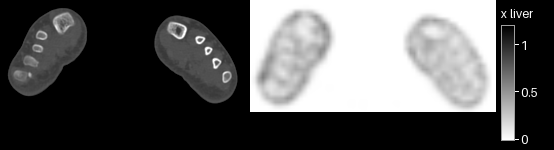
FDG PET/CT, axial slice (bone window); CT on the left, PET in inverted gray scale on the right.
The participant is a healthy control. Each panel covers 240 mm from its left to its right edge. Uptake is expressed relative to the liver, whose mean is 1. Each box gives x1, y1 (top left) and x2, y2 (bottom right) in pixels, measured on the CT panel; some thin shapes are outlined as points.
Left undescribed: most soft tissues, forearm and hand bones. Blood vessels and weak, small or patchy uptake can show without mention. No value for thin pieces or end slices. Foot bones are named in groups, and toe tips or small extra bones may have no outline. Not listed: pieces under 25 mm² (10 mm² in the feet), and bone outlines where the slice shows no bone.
The slice passes through the ankles or feet.
Outlined structures:
Left metatarsal bones: x1=166 y1=21 x2=187 y2=40 and x1=221 y1=70 x2=231 y2=82 and x1=211 y1=57 x2=220 y2=68 and x1=194 y1=35 x2=204 y2=44 and x1=204 y1=46 x2=212 y2=55; mean uptake 0.2 times the liver's
Right metatarsal bones: x1=53 y1=12 x2=74 y2=35 and x1=14 y1=69 x2=29 y2=80 and x1=24 y1=56 x2=37 y2=66 and x1=36 y1=30 x2=47 y2=41 and x1=33 y1=43 x2=43 y2=52; mean uptake 0.3 times the liver's